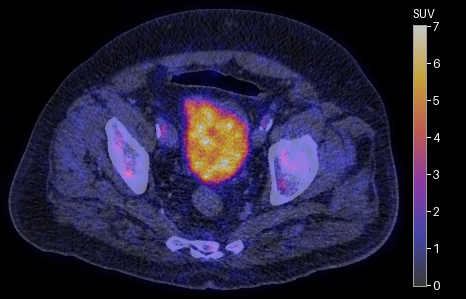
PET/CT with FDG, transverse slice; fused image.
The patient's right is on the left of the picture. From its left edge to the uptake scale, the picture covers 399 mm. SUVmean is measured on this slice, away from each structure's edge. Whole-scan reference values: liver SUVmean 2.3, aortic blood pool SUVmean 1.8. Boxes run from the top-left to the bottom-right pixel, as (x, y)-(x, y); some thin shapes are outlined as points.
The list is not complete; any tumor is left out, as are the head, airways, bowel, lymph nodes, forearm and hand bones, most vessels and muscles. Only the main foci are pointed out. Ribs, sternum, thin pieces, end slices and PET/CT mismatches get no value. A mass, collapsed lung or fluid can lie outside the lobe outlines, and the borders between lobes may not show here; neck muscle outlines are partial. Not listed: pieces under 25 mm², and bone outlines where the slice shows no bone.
The slice passes through the pelvis.
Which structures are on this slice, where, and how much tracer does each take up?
Structures:
- Bladder: (186, 96)-(247, 168); peak above the display maximum of SUV 7
- Left external iliac or femoral artery: (261, 113)-(274, 129)
- Right external iliac artery: (155, 115)-(165, 138)
- Left external iliac vein: (252, 126)-(266, 145)
- Right iliac vein: (163, 126)-(176, 146)
- Left gluteus maximus: (241, 215)-(368, 265); mean SUV 0.6
- Right gluteus maximus: (53, 196)-(166, 260); mean SUV 0.5
- Left gluteus medius: (298, 167)-(368, 217); mean SUV 0.7
- Right gluteus medius: (55, 115)-(103, 197); mean SUV 0.8
- Left gluteus minimus: (306, 136)-(343, 197); mean SUV 1.1
- Right gluteus minimus: outline (92, 110) (102, 115) (103, 152) (119, 173) (120, 185) (98, 168) (87, 149) (84, 129); mean SUV 0.8
- Left iliopsoas muscle: (274, 107)-(328, 137); mean SUV 0.9
- Right iliopsoas muscle: (107, 96)-(153, 146); mean SUV 0.8
- Left iliac bone and acetabulum: (269, 135)-(317, 205); mean SUV 1.6
- Right iliac bone: (106, 118)-(148, 194); mean SUV 1.7
- Sacrum: (166, 236)-(222, 259) and (226, 240)-(242, 252); mean SUV 1.6